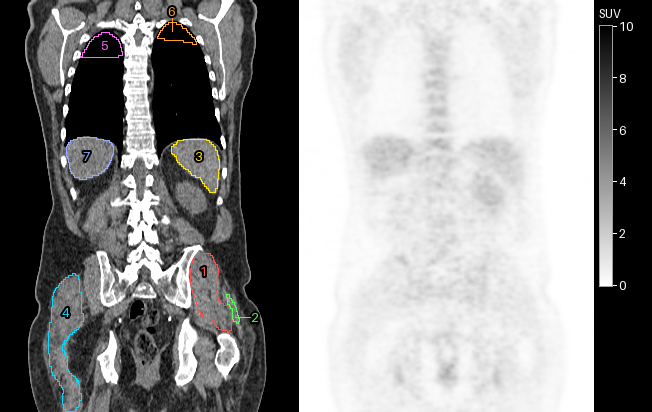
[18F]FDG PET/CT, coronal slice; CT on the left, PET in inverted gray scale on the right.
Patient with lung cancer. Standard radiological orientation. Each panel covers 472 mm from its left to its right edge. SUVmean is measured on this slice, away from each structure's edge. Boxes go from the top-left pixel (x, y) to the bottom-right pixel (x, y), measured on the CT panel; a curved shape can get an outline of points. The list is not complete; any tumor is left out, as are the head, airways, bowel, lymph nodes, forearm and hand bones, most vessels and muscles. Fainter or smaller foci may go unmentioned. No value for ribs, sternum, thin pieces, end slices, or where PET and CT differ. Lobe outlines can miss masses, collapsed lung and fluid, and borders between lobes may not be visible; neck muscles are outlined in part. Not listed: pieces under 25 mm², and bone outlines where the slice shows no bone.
The plane lies in the back part of the trunk.
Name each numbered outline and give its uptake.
1: left gluteus medius, mean SUV 0.8
2: left gluteus maximus
3: spleen, mean SUV 1.7
4: right gluteus maximus, mean SUV 0.7
5: upper lobe of the right lung, mean SUV 0.4
6: upper lobe of the left lung, mean SUV 0.4
7: liver, mean SUV 2.0
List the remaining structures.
Left kidney: (176, 182) to (205, 212); mean SUV 2.1
Lower lobe of the left lung: (152, 39) to (220, 154); mean SUV 0.4
Lower lobe of the right lung: (65, 56) to (122, 151); mean SUV 0.3
Left paraspinal muscles: (141, 0) to (160, 20); mean SUV 0.9
Right paraspinal muscles: (113, 0) to (134, 21) and (106, 240) to (129, 257) and (120, 228) to (123, 233); mean SUV 1.0
Right gluteus medius: (84, 253) to (99, 301); mean SUV 0.9
Left gluteus minimus: (202, 320) to (207, 323)
Left psoas muscle: (162, 189) to (165, 192)
Left pelvic bone: (176, 320) to (196, 385); mean SUV 0.9
Left iliac bone: (176, 245) to (200, 306); mean SUV 1.4
Right iliac bone: (96, 251) to (114, 306); mean SUV 1.2
Right pelvic bone: (98, 331) to (116, 383); mean SUV 0.9
Sacrum: (151, 264) to (176, 302) and (112, 270) to (137, 302) and (132, 285) to (154, 297); mean SUV 1.3
Left femur: (215, 333) to (238, 377); mean SUV 0.3
Left scapula: outline (221, 0) (232, 0) (217, 24) (224, 73) (223, 98) (219, 96) (223, 81) (223, 71) (219, 61) (218, 36) (213, 24) (210, 21) (202, 20) (197, 14) (200, 11) (206, 19) (212, 19) (218, 14); mean SUV 0.6
Right scapula: outline (52, 9) (56, 9) (59, 21) (66, 30) (72, 30) (79, 25) (81, 19) (85, 19) (81, 29) (75, 33) (69, 33) (65, 37) (61, 58) (62, 83) (60, 81) (60, 54) (63, 34) (52, 14)
Vertebrae (parts of 17 levels): (135, 2) to (139, 10) and (133, 13) to (143, 23) and (116, 21) to (156, 33) and (127, 34) to (147, 51) and (128, 51) to (146, 65) and (126, 66) to (146, 78) and (124, 79) to (147, 91) and (127, 92) to (147, 104) and (126, 105) to (148, 119) and (127, 120) to (151, 134) and (126, 135) to (154, 151) and (126, 154) to (135, 166) and (141, 154) to (154, 168) and (121, 174) to (135, 192) and (145, 174) to (153, 184) and outline (148, 189) (152, 195) (158, 197) (157, 203) (150, 203) (147, 208) (148, 222) (144, 220) (143, 212) (140, 211) (135, 226) (132, 216) (133, 208) (129, 203) (112, 205) (112, 200) (126, 199) (129, 191) (132, 191) (133, 203) (136, 204) (138, 200) (140, 202) (146, 198) and (127, 210) to (134, 226) and (132, 210) to (156, 242) and (163, 215) to (170, 222) and (153, 230) to (157, 242) and (127, 232) to (131, 244) and (131, 242) to (154, 261) and (155, 251) to (161, 263) and (127, 255) to (130, 261) and (130, 258) to (154, 271); mean SUV 1.8
Right ribs: (98, 22) to (114, 27) and (80, 34) to (88, 44) and (121, 36) to (126, 44) and (124, 41) to (128, 55) and (73, 51) to (79, 61) and (68, 67) to (74, 76) and (65, 84) to (70, 95) and (63, 105) to (67, 117) and (61, 127) to (64, 139) and (62, 155) to (65, 166) and (121, 157) to (125, 168) and (70, 187) to (75, 198)
Left ribs: (178, 19) to (190, 25) and (155, 21) to (166, 27) and (149, 36) to (152, 42) and (196, 36) to (203, 44) and (204, 56) to (209, 65) and (209, 71) to (214, 80) and (212, 88) to (217, 98) and (215, 109) to (218, 121) and (220, 135) to (224, 147) and (222, 167) to (225, 177) and (216, 197) to (221, 203)